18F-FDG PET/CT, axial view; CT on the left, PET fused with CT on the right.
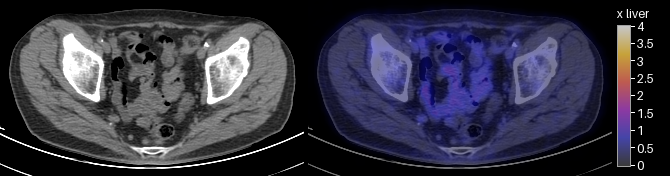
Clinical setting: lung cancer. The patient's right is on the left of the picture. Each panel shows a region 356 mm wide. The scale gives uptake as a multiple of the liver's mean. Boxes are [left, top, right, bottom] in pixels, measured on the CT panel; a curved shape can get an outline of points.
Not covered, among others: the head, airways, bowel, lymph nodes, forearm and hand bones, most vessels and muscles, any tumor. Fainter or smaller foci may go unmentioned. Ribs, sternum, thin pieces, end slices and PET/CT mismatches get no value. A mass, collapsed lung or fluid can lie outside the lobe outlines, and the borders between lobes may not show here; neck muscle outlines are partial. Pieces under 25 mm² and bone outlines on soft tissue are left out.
The slice passes through the pelvis.
Left external iliac artery: [204, 41, 210, 48]. Right external iliac artery: [97, 38, 103, 44]. Left external iliac vein: [197, 47, 205, 59]. Right external iliac vein: [103, 43, 110, 53]. The left gluteus maximus is at outline 269,102 274,103 272,112 260,125 201,148 187,148 190,140 197,135 232,117 252,113, mean uptake 0.3 times the liver's. The right gluteus maximus is at outline 31,93 100,128 119,141 128,153 87,141 60,129 38,111 31,100, mean uptake 0.3 times the liver's. Left gluteus medius, [231, 42, 283, 112], mean uptake 0.3 times the liver's. Right gluteus medius outline 31,40 38,42 40,69 61,96 82,112 60,103 49,103 30,91 22,74 21,58 23,49: mean uptake 0.3 times the liver's. Left gluteus minimus, outline 257,39 263,42 260,52 263,62 261,72 249,88 236,99 230,100 230,96 250,70, mean uptake 0.3 times the liver's. Right gluteus minimus, outline 48,35 53,38 55,60 73,92 62,88 41,61 41,50, mean uptake 0.3 times the liver's. Left iliopsoas outline 242,25 250,25 253,32 239,37 221,51 212,54 209,52 211,46 220,38: mean uptake 0.3 times the liver's. Right iliopsoas, outline 63,22 79,27 90,36 98,45 98,52 87,49 73,35 59,30 58,25, mean uptake 0.4 times the liver's. Left ilium and acetabulum [206, 37, 248, 103]: mean uptake 0.4 times the liver's. The right ilium and acetabulum are at [63, 34, 102, 101], mean uptake 0.5 times the liver's. Coccyx or lowest sacrum at [132, 147, 173, 153].